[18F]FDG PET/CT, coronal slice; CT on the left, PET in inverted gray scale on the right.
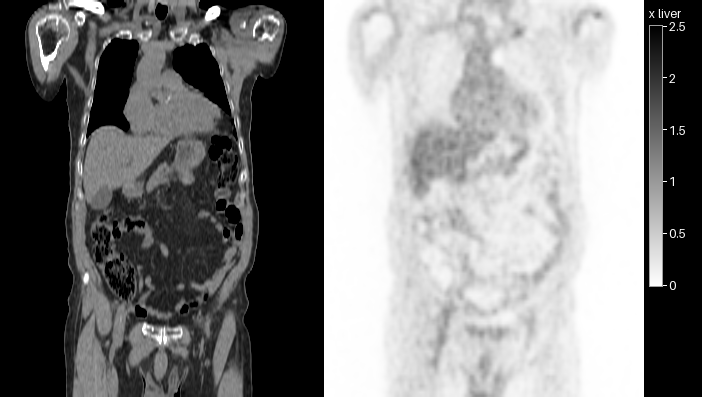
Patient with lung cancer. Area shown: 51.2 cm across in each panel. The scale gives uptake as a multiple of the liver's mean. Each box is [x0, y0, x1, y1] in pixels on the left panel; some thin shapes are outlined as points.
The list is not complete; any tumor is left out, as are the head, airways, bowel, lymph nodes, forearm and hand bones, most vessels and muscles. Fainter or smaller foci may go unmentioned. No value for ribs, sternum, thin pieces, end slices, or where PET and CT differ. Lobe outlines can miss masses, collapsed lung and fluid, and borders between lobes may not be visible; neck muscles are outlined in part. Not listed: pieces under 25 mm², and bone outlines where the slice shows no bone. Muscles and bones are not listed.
The plane lies in the front part of the trunk.
[{"structure": "gallbladder", "location": "[91, 184, 112, 208]", "uptake": "mean uptake 0.4 times the liver's"}, {"structure": "liver", "location": "[83, 125, 171, 202]", "uptake": "here 1.0 times the whole liver's mean"}, {"structure": "right middle lobe", "location": "[88, 88, 128, 133]", "uptake": "mean uptake 0.3 times the liver's"}, {"structure": "left upper lobe", "location": "[174, 44, 229, 112]", "uptake": "mean uptake 0.2 times the liver's"}, {"structure": "right upper lobe", "location": "[95, 41, 137, 93]", "uptake": "mean uptake 0.2 times the liver's"}, {"structure": "pancreas", "location": "[146, 166, 172, 193] and [175, 166, 192, 180]", "uptake": "mean uptake 0.5 times the liver's"}, {"structure": "stomach", "location": "[175, 141, 205, 168] and [124, 181, 142, 196]", "uptake": "mean uptake 0.6 times the liver's"}, {"structure": "left thyroid lobe", "location": "[170, 3, 174, 12]"}, {"structure": "right thyroid lobe", "location": "[149, 0, 154, 12]"}, {"structure": "myocardium", "location": "[173, 91, 219, 130]", "uptake": "mean uptake 0.6 times the liver's"}, {"structure": "right atrium", "location": "[124, 84, 152, 130]", "uptake": "mean uptake 0.8 times the liver's"}, {"structure": "left ventricle", "location": "[185, 97, 213, 127]", "uptake": "mean uptake 0.6 times the liver's"}, {"structure": "right ventricle", "location": "[149, 81, 190, 133]", "uptake": "mean uptake 0.7 times the liver's"}, {"structure": "aorta", "location": "[136, 47, 164, 93]", "uptake": "mean uptake 0.8 times the liver's"}, {"structure": "left external iliac or femoral artery", "location": "[206, 319, 209, 324]"}, {"structure": "right external iliac or femoral artery", "location": "[114, 306, 123, 340]"}, {"structure": "right external iliac or femoral vein", "location": "[118, 313, 126, 337]"}, {"structure": "portal and splenic vein", "location": "[163, 178, 167, 180]"}, {"structure": "pulmonary artery", "location": "[162, 69, 180, 83]", "uptake": "mean uptake 0.8 times the liver's"}]